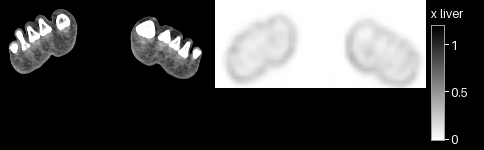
18F-FDG PET/CT, transverse slice; CT on the left, PET in inverted gray scale on the right.
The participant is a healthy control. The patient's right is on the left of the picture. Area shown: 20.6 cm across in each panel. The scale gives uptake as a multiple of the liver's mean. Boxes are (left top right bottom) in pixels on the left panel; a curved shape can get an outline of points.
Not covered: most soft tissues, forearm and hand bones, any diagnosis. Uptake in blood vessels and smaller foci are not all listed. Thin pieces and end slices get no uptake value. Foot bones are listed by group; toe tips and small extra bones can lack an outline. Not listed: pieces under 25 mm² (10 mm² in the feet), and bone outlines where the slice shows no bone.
Ankle or foot level.
| Structure | Location |
|---|---|
| left metatarsal and toe bones | outline 167,30 171,41 177,37 179,38 178,46 180,48 188,43 185,56 160,41 159,36 and (137 20 154 39) and (193 50 199 58) |
| right toe bones | (28 19 50 42) and (56 14 69 30) and (17 32 29 49) and (11 44 17 52) |